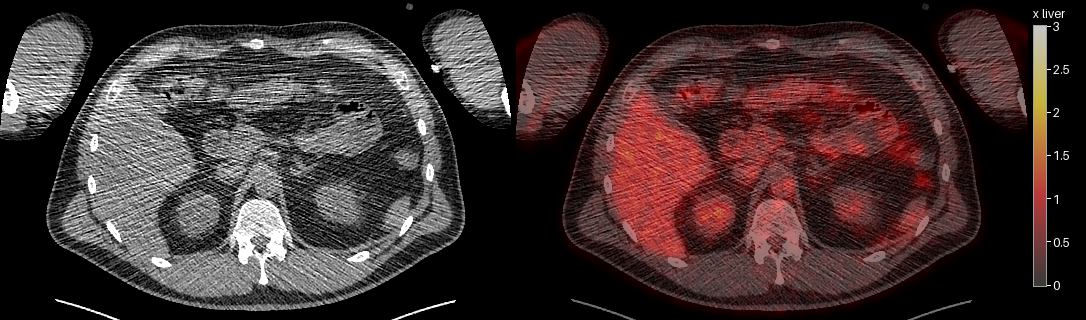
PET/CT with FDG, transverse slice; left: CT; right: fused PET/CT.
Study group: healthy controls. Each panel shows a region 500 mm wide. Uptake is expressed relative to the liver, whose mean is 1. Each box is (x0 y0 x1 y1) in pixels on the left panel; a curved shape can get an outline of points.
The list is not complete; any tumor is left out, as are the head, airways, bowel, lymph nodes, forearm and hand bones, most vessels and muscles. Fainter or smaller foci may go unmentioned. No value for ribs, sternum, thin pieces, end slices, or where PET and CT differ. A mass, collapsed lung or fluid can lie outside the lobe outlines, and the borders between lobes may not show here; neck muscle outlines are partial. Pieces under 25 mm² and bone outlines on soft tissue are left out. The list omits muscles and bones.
Abdomen.
[{"structure": "left adrenal gland", "location": "(290 167 314 177)"}, {"structure": "right adrenal gland", "location": "(215 178 232 184)"}, {"structure": "left kidney", "location": "(316 185 355 223)"}, {"structure": "right kidney", "location": "(179 195 218 233)", "uptake": "mean uptake 1.0 times the liver's"}, {"structure": "liver", "location": "(95 84 198 256)", "uptake": "mean uptake on this slice 1.0 times the whole liver's mean"}, {"structure": "pancreas", "location": "(227 122 264 155)", "uptake": "mean uptake 0.7 times the liver's"}, {"structure": "spleen", "location": "(379 191 412 230)", "uptake": "mean uptake 0.6 times the liver's"}, {"structure": "aorta", "location": "(253 165 280 195)", "uptake": "mean uptake 0.7 times the liver's"}, {"structure": "inferior vena cava", "location": "(216 162 244 181)", "uptake": "mean uptake 0.8 times the liver's"}]